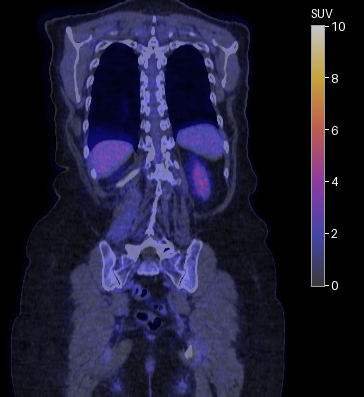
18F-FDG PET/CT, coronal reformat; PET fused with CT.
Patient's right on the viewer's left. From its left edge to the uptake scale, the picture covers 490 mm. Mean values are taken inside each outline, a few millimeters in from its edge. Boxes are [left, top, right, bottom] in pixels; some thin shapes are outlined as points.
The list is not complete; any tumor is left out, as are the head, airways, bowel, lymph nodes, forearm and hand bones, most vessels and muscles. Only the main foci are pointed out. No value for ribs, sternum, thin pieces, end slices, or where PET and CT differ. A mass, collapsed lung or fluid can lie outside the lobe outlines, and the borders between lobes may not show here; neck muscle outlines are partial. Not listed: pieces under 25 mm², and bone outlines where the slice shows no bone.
The plane lies in the back part of the trunk.
Anatomy and uptake:
- Left kidney: [194, 163, 209, 198]
- Liver: [91, 141, 132, 176]; SUVmean about 2.6
- Left lower lobe: [165, 46, 216, 138]; SUVmean about 0.7, well below the liver
- Right lower lobe: [88, 54, 139, 147]; SUVmean about 0.8, well below the liver
- Right upper lobe: [100, 44, 132, 62]; SUVmean about 0.7, well below the liver
- Spleen: [176, 125, 223, 161]; SUVmean about 2.1, below the liver
- Left deep back muscles: [155, 183, 187, 243] and [155, 19, 173, 43]; SUVmean about 1.0
- Right deep back muscles: [107, 177, 153, 247] and [133, 19, 150, 43]; SUVmean about 1.3
- Left gluteus maximus: [188, 271, 241, 396]; SUVmean about 0.8
- Right gluteus maximus: [69, 265, 126, 396]; SUVmean about 0.8
- Left gluteus medius: [197, 246, 217, 287]; SUVmean about 0.7
- Right gluteus medius: [88, 246, 101, 282]; SUVmean about 0.7
- Left ilium: [179, 239, 201, 292]; SUVmean about 1.7
- Left ischium: [184, 346, 192, 357]
- Right ilium: [99, 241, 118, 291]; SUVmean about 1.6
- Sacrum: [137, 251, 183, 287] and [113, 253, 137, 287]; SUVmean about 1.6
- Left scapula: outline 213,40 214,40 215,43 216,44 217,44 217,45 218,46 220,46 221,47 225,47 225,48 226,49 227,49 228,48 228,47 230,47 232,45 233,42 236,42 236,43 237,44 237,46 236,47 236,50 235,50 234,51 234,52 233,52 232,53 230,53 229,54 228,57 227,57 226,58 226,64 225,65 225,83 224,84 223,87 223,86 222,85 222,79 224,76 224,63 225,62 225,54 223,52 222,49 221,48 220,48 220,47 219,46 218,46 217,45 213,45; SUVmean about 1.1
- Right scapula: outline 66,28 70,28 72,38 75,42 83,42 90,37 89,41 81,45 78,49 78,59 75,65 75,82 79,97 78,101 76,99 74,87 74,63 76,59 76,49 68,38
- Vertebrae (parts of 16 levels): [152, 18, 154, 22] and [151, 28, 153, 34] and [168, 33, 171, 36] and [148, 37, 157, 46] and [137, 44, 151, 57] and [154, 46, 168, 57] and [144, 58, 147, 68] and [157, 58, 159, 69] and [142, 76, 147, 89] and [155, 76, 160, 89] and [143, 91, 148, 104] and [155, 91, 162, 103] and [157, 105, 163, 117] and [145, 107, 149, 115] and [145, 121, 149, 131] and [160, 121, 165, 129] and [144, 137, 153, 159] and [161, 137, 168, 150] and [151, 153, 172, 180] and [144, 158, 149, 168] and [169, 174, 179, 183] and [155, 183, 161, 194] and [152, 199, 156, 210] and [150, 211, 154, 224] and [145, 223, 152, 234] and [129, 239, 169, 252]; SUVmean about 1.5
- Right ribs: [110, 32, 115, 34] and [95, 40, 110, 52] and [123, 40, 137, 48] and [138, 56, 142, 64] and [90, 60, 98, 69] and [140, 70, 142, 82] and [86, 77, 92, 87] and [140, 86, 142, 96] and [85, 97, 90, 110] and [140, 100, 143, 111] and [140, 119, 144, 127] and [83, 121, 87, 133] and [138, 141, 143, 147] and [84, 146, 87, 157] and [91, 170, 94, 178] and [115, 170, 137, 185]
- Left ribs: [189, 33, 193, 36] and [168, 40, 182, 48] and [193, 44, 207, 52] and [162, 56, 166, 66] and [205, 60, 212, 69] and [160, 72, 163, 82] and [208, 74, 214, 83] and [162, 84, 164, 94] and [210, 93, 215, 104] and [163, 102, 166, 110] and [217, 116, 221, 127] and [165, 119, 169, 127] and [168, 137, 173, 147] and [224, 142, 227, 152] and [174, 162, 178, 168] and [224, 169, 227, 178]
Increased uptake in or close to the left kidney lies at [199, 181, 203, 183]; peak SUV 4.5 in this picture.